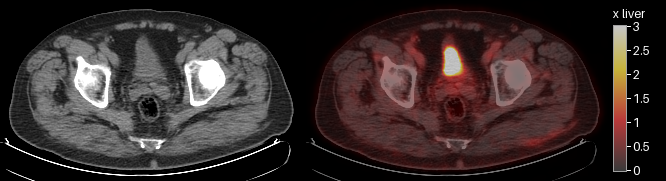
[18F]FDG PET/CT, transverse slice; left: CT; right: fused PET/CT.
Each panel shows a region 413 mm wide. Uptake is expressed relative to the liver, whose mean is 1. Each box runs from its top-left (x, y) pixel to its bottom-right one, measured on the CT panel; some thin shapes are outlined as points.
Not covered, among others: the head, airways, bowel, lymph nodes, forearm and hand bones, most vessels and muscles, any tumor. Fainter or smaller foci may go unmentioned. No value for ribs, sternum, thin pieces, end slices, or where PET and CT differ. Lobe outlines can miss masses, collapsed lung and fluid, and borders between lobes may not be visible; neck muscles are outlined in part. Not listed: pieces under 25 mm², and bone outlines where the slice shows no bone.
Pelvic level.
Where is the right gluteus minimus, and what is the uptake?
Outline (58, 64) (62, 66) (65, 75) (85, 102) (72, 99) (64, 91) (57, 77); about 0.3 x liver.
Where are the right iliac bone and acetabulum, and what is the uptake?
At (75, 57) to (110, 107); about 0.3 x liver.
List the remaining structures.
Left gluteus minimus: outline (236, 60) (241, 65) (241, 75) (237, 86) (228, 98) (219, 103) (213, 103) (228, 84); about 0.3 x liver
Left gluteus maximus: (164, 104) to (266, 154); about 0.2 x liver
Left iliopsoas muscle: (191, 37) to (224, 58); about 0.2 x liver
Right external iliac or femoral vein: (106, 51) to (117, 64)
Bladder: (133, 38) to (164, 80); peak above the display maximum of 3 x liver
Left femur: (206, 71) to (212, 77)
Left external iliac or femoral artery: (185, 41) to (194, 51)
Left gluteus medius: (231, 69) to (263, 106); about 0.3 x liver
Left iliac bone and acetabulum: (185, 60) to (224, 105); about 0.2 x liver
Right gluteus maximus: (39, 115) to (132, 156); about 0.2 x liver
Left external iliac or femoral vein: (176, 49) to (186, 62)
Right iliopsoas muscle: (66, 41) to (104, 63); about 0.3 x liver
Right gluteus medius: (31, 69) to (64, 116); about 0.3 x liver
Right external iliac or femoral artery: (99, 44) to (108, 53)
Sacrum: (131, 138) to (164, 148)
On PET there is increased uptake at (137, 47) to (155, 75), in or next to the bladder (peak above the display maximum of 3 x liver).